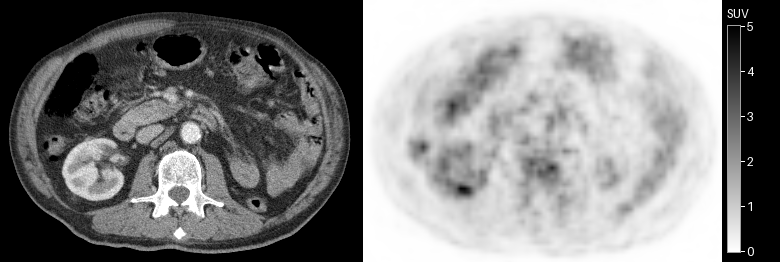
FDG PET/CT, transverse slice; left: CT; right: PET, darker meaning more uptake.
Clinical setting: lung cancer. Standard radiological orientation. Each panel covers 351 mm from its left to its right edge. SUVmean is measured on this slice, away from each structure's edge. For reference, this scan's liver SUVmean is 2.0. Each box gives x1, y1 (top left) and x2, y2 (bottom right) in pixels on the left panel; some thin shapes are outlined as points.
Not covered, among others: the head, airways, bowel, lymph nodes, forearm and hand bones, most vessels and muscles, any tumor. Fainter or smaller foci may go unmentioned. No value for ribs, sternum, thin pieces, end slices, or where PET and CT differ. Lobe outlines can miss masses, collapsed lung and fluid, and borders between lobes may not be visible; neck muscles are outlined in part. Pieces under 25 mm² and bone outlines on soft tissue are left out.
Abdomen.
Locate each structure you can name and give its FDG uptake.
| Structure | Location | Uptake |
|---|---|---|
| right kidney | x1=63 y1=138 x2=123 y2=200 | SUVmean 2.3, above the liver |
| pancreas | x1=127 y1=99 x2=176 y2=124 | SUVmean 1.5, below the liver |
| stomach | x1=158 y1=41 x2=203 y2=67 | SUVmean 0.6, well below the liver |
| aorta | x1=181 y1=122 x2=200 y2=143 | SUVmean 1.3, below the liver |
| inferior vena cava | x1=137 y1=124 x2=162 y2=143 | SUVmean 1.2, below the liver |
| left deep back muscles | x1=187 y1=207 x2=257 y2=238 | SUVmean 0.7 |
| right deep back muscles | x1=95 y1=205 x2=174 y2=237 | SUVmean 0.8 |
| left psoas | x1=203 y1=155 x2=226 y2=195 | SUVmean 0.9 |
| right psoas | x1=133 y1=156 x2=151 y2=192 | SUVmean 0.9 |
| vertebrae (parts of two levels) | outline 175,151 186,151 197,159 202,194 222,202 222,206 206,203 202,207 203,215 198,214 192,204 181,204 190,195 189,188 183,184 173,184 166,190 166,195 177,204 166,204 156,217 152,201 132,201 157,192 161,161 and x1=175 y1=228 x2=182 y2=237 | SUVmean 2.4 |
Increased uptake in or close to the right kidney lies at x1=95 y1=187 x2=105 y2=192; peak SUV 4.9 in this picture.